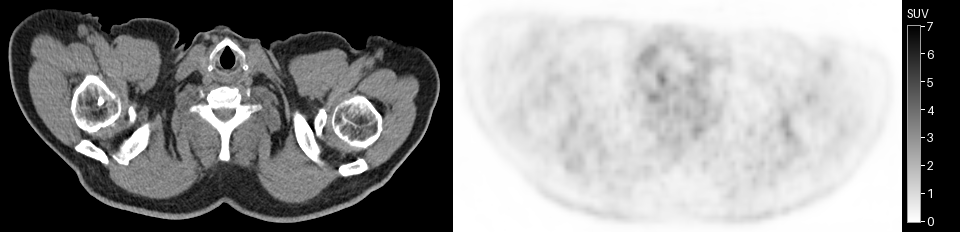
18F-FDG PET/CT, axial view; CT on the left, PET in inverted gray scale on the right.
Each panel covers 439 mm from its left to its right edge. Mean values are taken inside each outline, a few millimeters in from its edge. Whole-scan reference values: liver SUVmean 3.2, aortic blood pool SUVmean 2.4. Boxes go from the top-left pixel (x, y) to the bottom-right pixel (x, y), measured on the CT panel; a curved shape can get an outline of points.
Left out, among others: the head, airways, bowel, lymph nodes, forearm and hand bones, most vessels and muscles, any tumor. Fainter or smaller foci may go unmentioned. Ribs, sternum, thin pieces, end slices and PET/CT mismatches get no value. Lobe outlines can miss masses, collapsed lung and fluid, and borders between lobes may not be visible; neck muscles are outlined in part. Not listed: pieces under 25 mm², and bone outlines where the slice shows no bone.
The slice passes through the lower neck.
Outlined structures:
Right thyroid lobe: (201, 59) to (206, 70)
Left deep back muscles (part): (232, 124) to (256, 159); SUVmean 1.4
Right deep back muscles (part): (189, 124) to (217, 157); SUVmean 1.3
Left clavicle: (294, 112) to (321, 162); SUVmean 1.0
Right clavicle: (113, 124) to (149, 162); SUVmean 1.3
Left humerus: (332, 95) to (381, 147); SUVmean 0.9
Right humerus: (71, 74) to (120, 132); SUVmean 1.0
Left scapula: (339, 159) to (367, 175) and (313, 110) to (326, 140); SUVmean 0.8
Right scapula: (76, 140) to (108, 162) and (129, 107) to (135, 122); SUVmean 0.8
Cervical vertebrae (parts of two levels): (207, 87) to (237, 105) and outline (238, 95) (238, 106) (259, 104) (260, 108) (231, 129) (226, 143) (228, 157) (223, 159) (220, 156) (223, 148) (220, 130) (191, 109) (198, 104) (210, 106) (207, 97) (211, 98) (219, 104) (210, 107) (211, 113) (221, 123) (226, 123) (237, 113) (236, 106) (227, 104) (233, 103); SUVmean 1.8